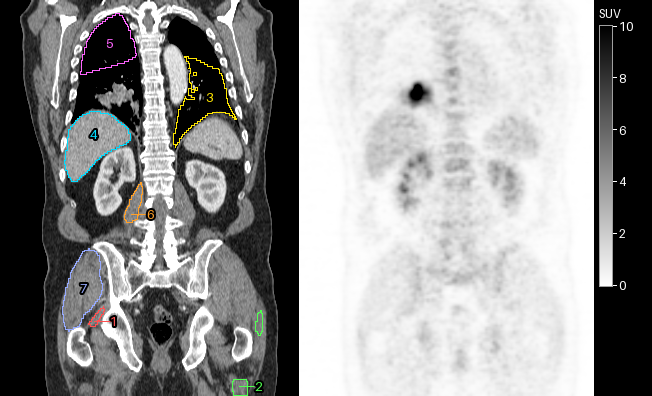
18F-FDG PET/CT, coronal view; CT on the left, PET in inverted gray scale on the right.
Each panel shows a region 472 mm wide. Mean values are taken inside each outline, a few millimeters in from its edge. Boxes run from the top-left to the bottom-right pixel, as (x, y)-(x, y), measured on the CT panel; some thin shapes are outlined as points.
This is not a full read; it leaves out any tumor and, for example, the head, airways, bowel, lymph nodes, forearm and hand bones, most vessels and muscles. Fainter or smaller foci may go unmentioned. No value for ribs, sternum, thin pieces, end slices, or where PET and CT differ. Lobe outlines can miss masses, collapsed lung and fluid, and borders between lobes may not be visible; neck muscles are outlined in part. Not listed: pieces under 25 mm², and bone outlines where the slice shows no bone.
The plane lies in the back part of the trunk.
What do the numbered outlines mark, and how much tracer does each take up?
1: right gluteus minimus
2: left gluteus maximus, SUVmean 0.6
3: left lower lobe, SUVmean 0.7, well below the liver
4: liver, SUVmean 2.0
5: right upper lobe, SUVmean 0.5, well below the liver
6: right psoas, SUVmean 1.0
7: right gluteus medius, SUVmean 0.9
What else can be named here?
Left kidney: (185, 160)-(226, 211); SUVmean 2.6, above the liver
Right kidney: (93, 146)-(134, 215); SUVmean 3.1, above the liver
Right lower lobe: outline (136, 56) (138, 76) (126, 80) (120, 74) (119, 78) (112, 80) (108, 85) (103, 85) (97, 90) (97, 93) (96, 89) (94, 93) (90, 91) (89, 95) (95, 101) (96, 99) (96, 104) (79, 113) (71, 121) (75, 110) (80, 75) (124, 64) and (114, 107)-(135, 130) and (133, 83)-(141, 108) and (133, 116)-(138, 123); SUVmean 0.6, well below the liver
Left upper lobe: (168, 17)-(218, 67); SUVmean 0.5, well below the liver
Spleen: (183, 118)-(241, 160); SUVmean 1.8, similar to the liver
Aorta: (162, 45)-(186, 104); SUVmean 1.3, below the liver
Left deep back muscles: (156, 0)-(168, 5)
Right deep back muscles: (133, 0)-(140, 3)
Left gluteus medius: (211, 248)-(259, 326); SUVmean 0.8
Left gluteus minimus: (217, 312)-(223, 316)
Left psoas: (176, 182)-(193, 220); SUVmean 0.9
Left hip bone: (181, 306)-(213, 371); SUVmean 1.4
Left ilium: (190, 238)-(222, 299); SUVmean 1.8
Right ilium, acetabulum and ischium: outline (100, 240) (111, 244) (123, 259) (123, 277) (128, 289) (128, 299) (121, 299) (118, 305) (130, 328) (132, 350) (141, 362) (138, 371) (129, 369) (128, 364) (120, 356) (117, 342) (108, 337) (101, 327) (102, 317) (110, 309) (110, 285) (107, 267) (100, 253) (92, 247) (94, 242) (99, 242); SUVmean 1.4
Sacrum: (125, 257)-(193, 297); SUVmean 1.8
Left femur: (231, 327)-(251, 359); SUVmean 0.4
Right femur: (67, 327)-(91, 367); SUVmean 0.5
Left scapula: outline (230, 0) (238, 0) (237, 3) (235, 4) (235, 8) (234, 9) (234, 12) (232, 15) (232, 20) (231, 21) (231, 25) (232, 26) (232, 31) (233, 32) (233, 35) (234, 36) (234, 40) (235, 41) (235, 44) (237, 47) (237, 50) (239, 54) (239, 57) (240, 58) (240, 63) (241, 64) (241, 67) (246, 77) (246, 80) (248, 83) (248, 87) (249, 88) (249, 91) (251, 94) (251, 97) (249, 99) (249, 100) (247, 100) (246, 98) (246, 94) (244, 91) (244, 81) (241, 76) (241, 73) (240, 72) (240, 69) (239, 68) (239, 60) (238, 59) (238, 54) (236, 50) (235, 43) (232, 37) (231, 30) (230, 28) (228, 27) (228, 26) (226, 25) (225, 23) (222, 23) (221, 22) (219, 22) (219, 21) (217, 20) (217, 17) (218, 17) (219, 15) (224, 15) (225, 13) (226, 13) (227, 11) (229, 10) (230, 8); SUVmean 1.1
Right scapula: outline (60, 11) (67, 15) (74, 15) (75, 20) (66, 26) (61, 38) (56, 83) (58, 98) (55, 108) (51, 104) (51, 99) (60, 44) and (45, 0)-(58, 3); SUVmean 0.8
Vertebrae (parts of 17 levels): (139, 0)-(156, 10) and (151, 4)-(169, 18) and (129, 6)-(143, 20) and (138, 19)-(160, 37) and (140, 39)-(160, 52) and (141, 53)-(158, 67) and (143, 66)-(161, 80) and (144, 79)-(163, 93) and (145, 94)-(163, 108) and (144, 111)-(165, 123) and (144, 124)-(167, 138) and (140, 141)-(172, 157) and (142, 158)-(174, 175) and (144, 176)-(172, 194) and (145, 197)-(153, 207) and (164, 197)-(172, 207) and (135, 216)-(153, 232) and (166, 216)-(180, 228) and (164, 231)-(183, 252) and (131, 233)-(154, 254) and (164, 246)-(186, 262) and (137, 250)-(154, 264); SUVmean 2.4 outside the focus
Right ribs: outline (120, 6) (125, 6) (128, 12) (111, 12) (96, 22) (93, 22) (93, 19) (101, 11) (108, 11) (109, 9) (119, 8) and (130, 23)-(136, 29) and (80, 32)-(87, 40) and (74, 45)-(81, 53) and (71, 58)-(77, 68) and (70, 73)-(76, 83) and (70, 90)-(75, 100) and (65, 111)-(71, 125) and (60, 137)-(64, 151) and (59, 169)-(64, 181) and (70, 201)-(75, 205)
Left ribs: outline (172, 6) (191, 11) (196, 19) (196, 22) (188, 16) (181, 14) (180, 12) (170, 12) (170, 8) and (161, 21)-(168, 27) and (206, 28)-(214, 38) and (160, 34)-(163, 40) and (214, 43)-(221, 53) and (220, 58)-(226, 67) and (225, 73)-(232, 83) and (228, 88)-(235, 98) and (236, 107)-(240, 117) and (242, 129)-(246, 144) and (245, 161)-(249, 174) and (239, 191)-(243, 198)
On PET there is increased uptake at (196, 167)-(198, 170) and (207, 169)-(213, 177), in or next to the left kidney (brightest of these: peak SUV 4.8 in this picture). Increased uptake in or close to the right kidney lies at (100, 184)-(108, 192), (104, 173)-(109, 179) and (109, 154)-(125, 166); brightest of these: peak SUV 6.7 in this picture.
There is a focus of increased uptake in the chest, right of the midline, next to the right lower lobe (peak above SUV 10, the top of the scale), at (102, 81)-(133, 108). There is a focus of increased uptake in the spine (peak SUV 4.4 in this picture), at (150, 69)-(154, 74).